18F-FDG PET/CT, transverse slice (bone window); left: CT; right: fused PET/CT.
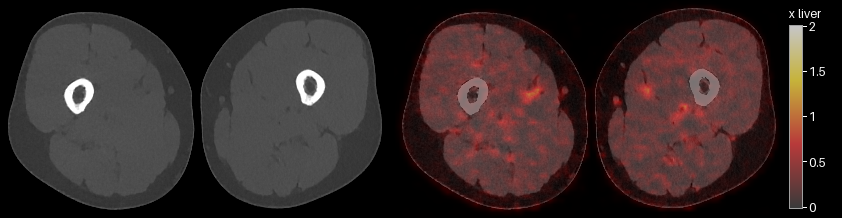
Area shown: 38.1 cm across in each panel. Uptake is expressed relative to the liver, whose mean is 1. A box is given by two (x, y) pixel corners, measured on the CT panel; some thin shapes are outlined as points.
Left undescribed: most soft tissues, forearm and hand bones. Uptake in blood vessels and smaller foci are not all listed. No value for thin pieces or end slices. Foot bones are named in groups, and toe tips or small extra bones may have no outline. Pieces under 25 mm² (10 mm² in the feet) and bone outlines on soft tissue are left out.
Thigh level.
The left femur is at (295, 68)-(325, 105), mean uptake 0.1 times the liver's. Right femur, (63, 77)-(94, 114), mean uptake 0.1 times the liver's.